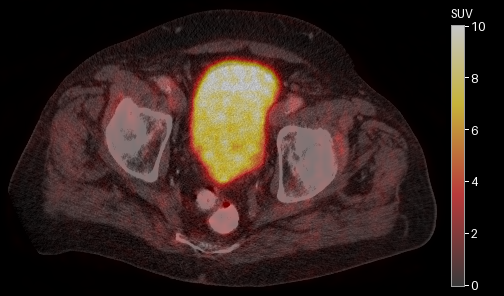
[18F]FDG PET/CT, axial view; fused image.
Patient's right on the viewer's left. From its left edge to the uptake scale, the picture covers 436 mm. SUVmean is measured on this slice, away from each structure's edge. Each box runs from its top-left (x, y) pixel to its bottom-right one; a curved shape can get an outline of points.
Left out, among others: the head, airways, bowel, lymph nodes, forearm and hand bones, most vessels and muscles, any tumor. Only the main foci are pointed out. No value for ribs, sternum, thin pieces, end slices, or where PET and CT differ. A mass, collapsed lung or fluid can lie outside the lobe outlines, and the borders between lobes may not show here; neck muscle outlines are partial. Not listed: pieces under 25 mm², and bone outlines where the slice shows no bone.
Pelvic level.
Urinary bladder (190, 65) to (275, 172): peak above SUV 10, the top of the scale. Left external iliac or femoral artery: (286, 97) to (302, 111). Right external iliac or femoral artery: (157, 75) to (171, 91). The left external iliac or femoral vein is at (269, 103) to (285, 125), SUVmean 1.4. Right external iliac or femoral vein, (169, 88) to (185, 111), SUVmean 1.3. The left gluteus maximus is at (238, 208) to (391, 261), SUVmean 0.7. Right gluteus maximus, outline (51, 172) (68, 182) (116, 195) (153, 215) (170, 232) (174, 247) (163, 250) (114, 225) (51, 210) (45, 201) (46, 177), SUVmean 0.7. Left gluteus medius (343, 146) to (402, 207): SUVmean 0.9. The right gluteus medius is at (51, 105) to (94, 179), SUVmean 0.9. The left gluteus minimus is at outline (363, 134) (370, 135) (373, 143) (367, 161) (341, 193) (331, 193) (332, 185) (351, 164), SUVmean 0.8. The right gluteus minimus is at outline (92, 98) (99, 100) (97, 128) (119, 168) (106, 164) (89, 141) (85, 106), SUVmean 0.8. Left iliopsoas (292, 100) to (362, 125): SUVmean 0.8. Right iliopsoas (111, 71) to (164, 108): SUVmean 0.9. The left ilium and acetabulum are at (277, 125) to (336, 202), SUVmean 0.7. Right ilium and acetabulum, (106, 97) to (171, 182), SUVmean 0.7. The sacrum is at outline (177, 232) (197, 243) (208, 243) (220, 248) (227, 248) (237, 243) (237, 247) (230, 251) (206, 253) (185, 242) (178, 241) (175, 238). Left femur at (306, 147) to (327, 170).